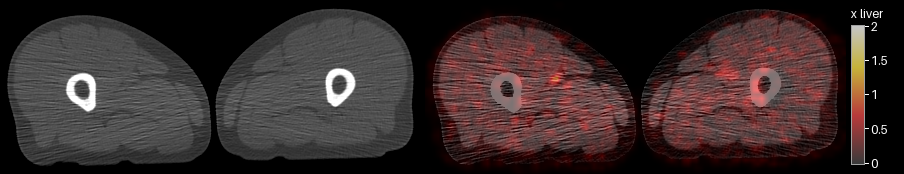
PET/CT with FDG, axial slice (bone window); left: CT; right: fused PET/CT.
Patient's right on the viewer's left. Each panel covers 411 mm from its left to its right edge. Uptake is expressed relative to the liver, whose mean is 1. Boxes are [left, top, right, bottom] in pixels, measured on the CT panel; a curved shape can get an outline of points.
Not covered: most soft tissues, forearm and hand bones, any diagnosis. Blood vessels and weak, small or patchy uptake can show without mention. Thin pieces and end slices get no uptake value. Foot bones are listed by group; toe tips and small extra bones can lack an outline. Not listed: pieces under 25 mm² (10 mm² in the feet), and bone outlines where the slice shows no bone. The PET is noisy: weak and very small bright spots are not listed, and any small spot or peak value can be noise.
Thighs.
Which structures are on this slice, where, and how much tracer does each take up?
Anatomy and uptake:
Left femur: [324, 67, 355, 107]; about 0.3 x liver
Right femur: [65, 72, 96, 112]; about 0.1 x liver